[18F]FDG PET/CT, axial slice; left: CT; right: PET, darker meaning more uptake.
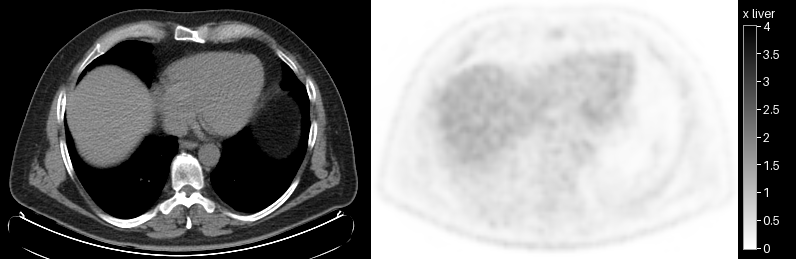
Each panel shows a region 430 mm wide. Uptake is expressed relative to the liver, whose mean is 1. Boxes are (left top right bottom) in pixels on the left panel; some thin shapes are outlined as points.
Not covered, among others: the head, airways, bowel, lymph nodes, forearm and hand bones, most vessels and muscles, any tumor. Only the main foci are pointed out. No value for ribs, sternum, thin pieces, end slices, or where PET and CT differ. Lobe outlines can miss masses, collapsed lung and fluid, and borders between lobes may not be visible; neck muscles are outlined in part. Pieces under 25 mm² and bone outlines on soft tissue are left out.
Lower chest and upper abdomen.
The liver is at (66 66 154 166), here 1.1 times the whole liver's mean. Left lower lobe (211 94 309 211): mean uptake 0.2 times the liver's. Right lower lobe (66 127 177 217): mean uptake 0.5 times the liver's. The right middle lobe is at outline 129,40 147,45 145,56 152,61 150,83 132,67 110,60 91,63 82,74 94,59, mean uptake 0.2 times the liver's. The left upper lobe is at (281 64 307 98). The myocardium is at outline 244,55 252,55 261,63 264,70 263,88 244,125 230,134 220,134 213,128 233,122 251,97 258,80 257,66 252,61 244,61 230,72 220,94 206,112 206,122 200,116 199,106 220,72, mean uptake 0.7 times the liver's. Right atrium (156 84 196 130): mean uptake 0.8 times the liver's. Left ventricle, (206 62 257 127), mean uptake 0.9 times the liver's. Right ventricle, (168 52 239 107), mean uptake 0.8 times the liver's. Aorta, (198 144 220 166), mean uptake 0.7 times the liver's. Inferior vena cava: (164 123 187 135). Left deep back muscles (192 206 225 229): mean uptake 0.3 times the liver's. The right deep back muscles are at (152 207 184 231), mean uptake 0.4 times the liver's. Sternum: (175 26 203 41). Vertebrae (parts of two levels), (172 154 203 190) and (161 193 213 213) and (187 218 190 227), mean uptake 0.6 times the liver's. Right ribs at (79 46 101 71) and (57 93 64 121) and (61 143 72 176) and outline 158,204 160,207 155,216 133,226 118,226 104,218 134,219 150,212. Left ribs at (278 51 296 70) and (306 81 315 100) and (308 122 316 147) and outline 296,181 288,197 262,217 255,220 242,220 227,214 246,217 259,213 277,201.